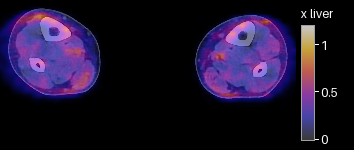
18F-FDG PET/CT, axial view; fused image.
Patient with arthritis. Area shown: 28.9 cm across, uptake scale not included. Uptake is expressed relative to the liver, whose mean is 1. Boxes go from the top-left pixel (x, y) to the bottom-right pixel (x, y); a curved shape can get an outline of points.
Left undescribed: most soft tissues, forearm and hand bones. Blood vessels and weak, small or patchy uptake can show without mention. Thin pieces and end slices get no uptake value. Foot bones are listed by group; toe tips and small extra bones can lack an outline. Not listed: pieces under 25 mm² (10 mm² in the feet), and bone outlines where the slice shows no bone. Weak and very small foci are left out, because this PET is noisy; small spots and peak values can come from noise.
Lower legs.
Left fibula at (253, 61) to (267, 75). The right fibula is at (30, 56) to (44, 71). Left tibia (226, 21) to (255, 44): mean uptake 0.3 times the liver's. The right tibia is at (41, 16) to (70, 41), mean uptake 0.4 times the liver's.